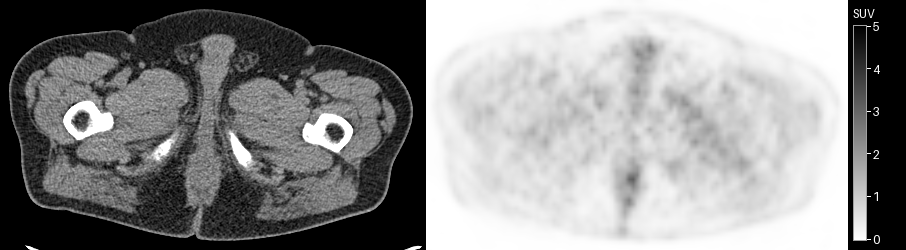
PET/CT with FDG, transverse slice; left: CT; right: PET, darker meaning more uptake.
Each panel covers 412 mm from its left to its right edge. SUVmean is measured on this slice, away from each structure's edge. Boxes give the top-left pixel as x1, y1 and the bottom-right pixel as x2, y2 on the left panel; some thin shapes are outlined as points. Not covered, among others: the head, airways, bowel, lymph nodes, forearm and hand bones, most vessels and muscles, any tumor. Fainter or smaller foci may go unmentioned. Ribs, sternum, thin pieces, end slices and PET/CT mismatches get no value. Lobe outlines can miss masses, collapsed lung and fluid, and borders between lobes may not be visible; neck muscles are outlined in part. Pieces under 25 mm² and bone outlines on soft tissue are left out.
The slice passes through the pelvis.
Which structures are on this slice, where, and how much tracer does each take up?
Left gluteus maximus x1=263 y1=169 x2=353 y2=217: SUVmean 0.7. Right gluteus maximus, x1=49 y1=157 x2=136 y2=208, SUVmean 0.6. Left inferior pubic (ischiopubic) ramus and ischium at x1=229 y1=130 x2=251 y2=166. Right ischium at x1=154 y1=140 x2=173 y2=159. Left femur, x1=303 y1=113 x2=352 y2=151, SUVmean 0.8. Right femur, x1=63 y1=100 x2=112 y2=139, SUVmean 0.8.